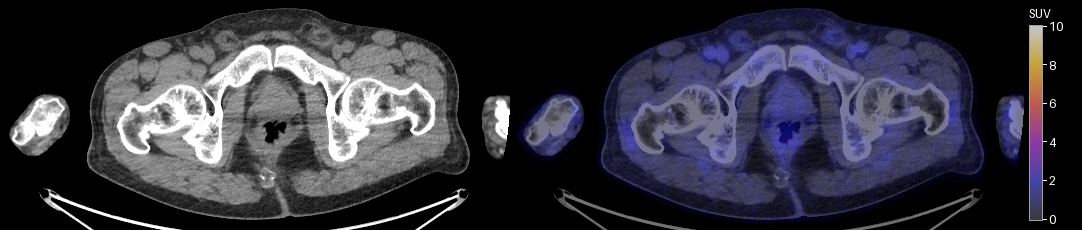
18F-FDG PET/CT, axial view; CT on the left, PET fused with CT on the right.
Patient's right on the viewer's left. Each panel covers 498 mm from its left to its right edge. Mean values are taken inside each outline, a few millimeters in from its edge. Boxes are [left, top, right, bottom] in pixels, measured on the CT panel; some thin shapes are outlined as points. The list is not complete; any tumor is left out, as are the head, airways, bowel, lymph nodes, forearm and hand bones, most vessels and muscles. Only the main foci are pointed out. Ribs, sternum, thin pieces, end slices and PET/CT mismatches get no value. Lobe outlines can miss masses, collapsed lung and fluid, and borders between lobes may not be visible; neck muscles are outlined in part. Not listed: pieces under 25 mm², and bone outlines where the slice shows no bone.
Pelvic level.
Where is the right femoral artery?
At [190, 46, 200, 58].
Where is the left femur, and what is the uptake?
At [342, 77, 435, 135]; SUVmean 0.4.
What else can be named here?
Right femur: [117, 84, 206, 153]; SUVmean 0.5
Left femoral artery: [342, 41, 353, 52]
Left acetabulum, ischium and pubic bone: outline 283,46 296,48 319,64 349,77 349,83 334,102 335,108 346,112 369,130 356,142 353,156 338,161 330,155 326,115 328,98 324,87 320,82 308,83 290,70 276,66 276,50; SUVmean 1.0
Right gluteus maximus: [122, 156, 254, 203]; SUVmean 0.7
Right acetabulum, ischium and pubic bone: outline 252,46 267,49 269,64 243,84 230,87 222,94 219,102 222,111 220,157 216,162 205,162 184,139 188,131 214,112 214,105 203,86; SUVmean 1.0
Left femoral vein: [332, 46, 342, 58]
Left gluteus maximus: outline 438,133 444,136 445,142 436,154 355,188 333,194 308,195 295,185 295,177 301,173 344,169 403,142; SUVmean 0.7
Coccyx or lowest sacrum: [262, 172, 273, 185]
Left iliopsoas: [349, 44, 387, 74]; SUVmean 0.8
Right iliopsoas: [160, 54, 194, 76]; SUVmean 0.8
Right femoral vein: [201, 48, 214, 62]